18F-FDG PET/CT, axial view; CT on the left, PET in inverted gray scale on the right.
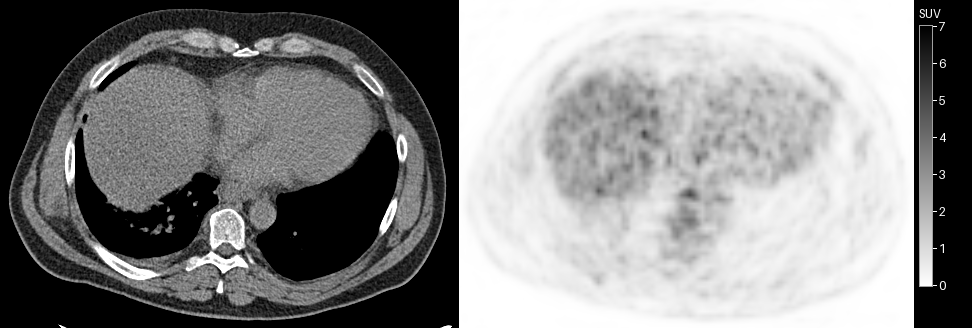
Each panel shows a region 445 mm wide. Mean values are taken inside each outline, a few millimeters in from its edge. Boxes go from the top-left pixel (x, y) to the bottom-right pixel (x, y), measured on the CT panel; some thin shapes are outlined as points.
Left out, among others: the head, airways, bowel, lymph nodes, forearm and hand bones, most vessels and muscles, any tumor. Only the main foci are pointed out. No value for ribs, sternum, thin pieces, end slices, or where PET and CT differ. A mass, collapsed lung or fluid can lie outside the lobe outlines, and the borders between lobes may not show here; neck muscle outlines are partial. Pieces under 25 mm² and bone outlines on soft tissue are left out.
Level of the lung bases and upper abdomen.
Anatomy and uptake:
Liver: (83, 65) to (210, 210); SUVmean about 2.6
Left lower lobe: (257, 136) to (397, 280); SUVmean about 0.5
Right lower lobe: outline (80, 130) (88, 177) (103, 197) (92, 209) (97, 216) (97, 210) (101, 212) (106, 205) (110, 206) (106, 217) (118, 212) (156, 216) (153, 208) (164, 206) (163, 212) (167, 214) (163, 222) (154, 222) (152, 227) (135, 224) (134, 221) (142, 222) (138, 217) (123, 216) (119, 219) (128, 222) (128, 228) (136, 227) (136, 230) (147, 233) (147, 242) (162, 231) (171, 234) (176, 228) (174, 219) (178, 210) (170, 212) (172, 202) (165, 204) (165, 198) (170, 200) (185, 189) (185, 199) (181, 204) (188, 202) (193, 191) (187, 185) (200, 182) (194, 178) (200, 173) (217, 181) (209, 190) (216, 203) (202, 214) (195, 234) (184, 246) (158, 255) (135, 256) (109, 248) (98, 239) (86, 222) (77, 197) (75, 144); SUVmean about 0.8
Right middle lobe: (100, 62) to (133, 87)
Myocardium: outline (345, 85) (356, 91) (373, 116) (370, 141) (359, 157) (339, 174) (317, 183) (289, 183) (286, 176) (320, 170) (344, 155) (360, 132) (360, 113) (353, 104) (331, 95) (302, 123) (266, 138) (269, 125) (320, 91); SUVmean about 1.7
Left atrium: (228, 144) to (285, 184); SUVmean about 1.8
Right atrium: (214, 91) to (256, 160); SUVmean about 1.7
Left ventricle: (268, 96) to (360, 175); SUVmean about 1.9
Right ventricle: (237, 67) to (344, 126); SUVmean about 1.7
Aorta: (249, 199) to (276, 229); SUVmean about 1.5
Left deep back muscles: (228, 270) to (276, 298); SUVmean about 0.8
Right deep back muscles: (167, 267) to (216, 292); SUVmean about 0.8
Sternum: (233, 47) to (257, 56)
Vertebrae (parts of two levels): (211, 208) to (243, 249) and (186, 252) to (247, 271) and (217, 281) to (222, 292); SUVmean about 2.6
Right ribs: (89, 61) to (116, 87) and (66, 142) to (74, 184) and outline (97, 248) (132, 267) (161, 273) (148, 278) (127, 277) (107, 263)
Left ribs: (358, 71) to (382, 97) and (397, 136) to (405, 161) and (380, 201) to (396, 234)
There is a focus of increased uptake in the lower chest or upper abdomen, near the midline (peak SUV 4.9 in this picture), at (226, 190) to (235, 196).